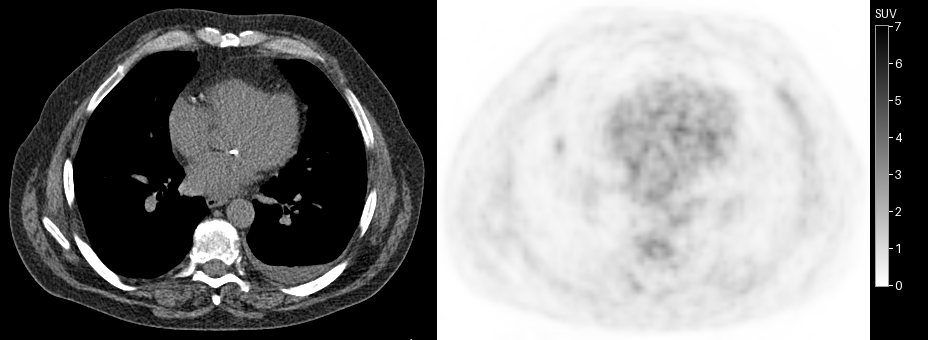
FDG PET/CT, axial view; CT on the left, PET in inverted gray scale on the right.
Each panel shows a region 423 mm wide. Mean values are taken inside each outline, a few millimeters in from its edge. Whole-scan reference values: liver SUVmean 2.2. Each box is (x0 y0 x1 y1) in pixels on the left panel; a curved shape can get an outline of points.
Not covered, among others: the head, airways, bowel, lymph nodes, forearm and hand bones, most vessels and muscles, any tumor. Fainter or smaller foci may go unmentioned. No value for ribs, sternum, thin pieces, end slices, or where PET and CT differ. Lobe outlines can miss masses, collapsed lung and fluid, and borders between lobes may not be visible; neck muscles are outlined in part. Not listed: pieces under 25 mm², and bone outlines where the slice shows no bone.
Thoracic level.
Structures:
- Lower lobe of the left lung: (247 183 363 265); mean SUV 0.6, well below the liver
- Lower lobe of the right lung: (74 145 207 278); mean SUV 0.5, well below the liver
- Middle lobe of the right lung: (81 52 197 167); mean SUV 0.5, well below the liver
- Upper lobe of the left lung: (271 60 366 198); mean SUV 0.5, well below the liver
- Heart muscle: outline 276,91 293,92 298,97 303,109 303,124 292,158 280,167 265,168 261,163 281,148 287,136 290,122 287,109 281,104 273,105 257,127 249,131 234,130 231,126 243,119 270,92; mean SUV 1.7, below the liver
- Left atrium: (188 151 260 196); mean SUV 2.0, similar to the liver
- Right atrium: (167 97 209 158); mean SUV 2.0, similar to the liver
- Left ventricle: (227 105 289 162); mean SUV 2.3, similar to the liver
- Right ventricle: (202 77 270 125); mean SUV 1.8, below the liver
- Aorta: (225 199 255 227); mean SUV 1.8, below the liver
- Left paraspinal muscles: (222 285 272 308); mean SUV 0.8
- Right paraspinal muscles: (158 283 209 307); mean SUV 0.8
- Right scapula: (44 219 68 246)
- Sternum: (218 34 240 45)
- Vertebrae (parts of two levels): (193 222 237 264) and (193 274 249 290) and (213 294 218 304); mean SUV 2.2
- Right ribs: outline 119,68 120,71 115,78 120,79 92,111 87,110 97,89 and (64 160 73 207) and outline 76,239 84,243 101,264 124,285 135,288 125,290 105,279 85,258 and (178 254 195 275)
- Left ribs: outline 347,91 355,97 363,111 372,134 372,147 370,145 367,147 and (361 192 375 236) and (236 257 244 274) and outline 342,263 344,265 338,275 314,292 294,295 282,290 314,282